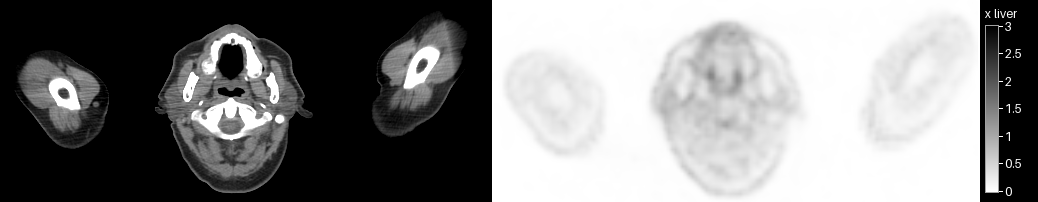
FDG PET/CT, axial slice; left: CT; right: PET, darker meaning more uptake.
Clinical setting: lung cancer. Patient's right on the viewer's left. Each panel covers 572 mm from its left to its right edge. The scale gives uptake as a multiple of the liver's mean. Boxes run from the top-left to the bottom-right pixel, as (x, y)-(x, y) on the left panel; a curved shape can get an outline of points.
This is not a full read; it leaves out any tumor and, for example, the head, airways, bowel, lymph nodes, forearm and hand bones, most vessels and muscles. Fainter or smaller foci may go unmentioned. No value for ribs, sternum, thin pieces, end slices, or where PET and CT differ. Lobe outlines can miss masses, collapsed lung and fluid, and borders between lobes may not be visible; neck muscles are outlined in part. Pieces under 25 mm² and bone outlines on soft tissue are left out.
Level of the upper cervical spine.
Left humerus (405, 47)-(438, 87): about 0.2 x liver. The right humerus is at (49, 78)-(79, 108), about 0.1 x liver. Cervical vertebrae (parts of two levels), outline (229, 99) (251, 107) (255, 111) (256, 120) (265, 113) (270, 115) (270, 119) (246, 128) (243, 135) (232, 139) (223, 138) (219, 133) (231, 136) (244, 128) (245, 123) (236, 105) (226, 104) (222, 107) (216, 122) (217, 131) (212, 131) (192, 119) (193, 112) (199, 111) (200, 117) (206, 120) (208, 109) and (225, 106)-(235, 117), about 0.5 x liver.